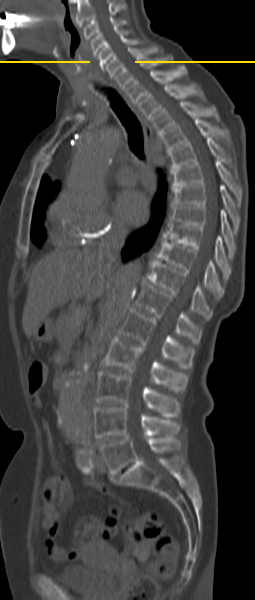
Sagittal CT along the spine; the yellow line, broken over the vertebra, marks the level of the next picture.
The slice is at C6.
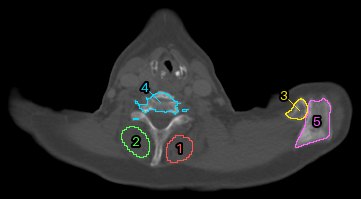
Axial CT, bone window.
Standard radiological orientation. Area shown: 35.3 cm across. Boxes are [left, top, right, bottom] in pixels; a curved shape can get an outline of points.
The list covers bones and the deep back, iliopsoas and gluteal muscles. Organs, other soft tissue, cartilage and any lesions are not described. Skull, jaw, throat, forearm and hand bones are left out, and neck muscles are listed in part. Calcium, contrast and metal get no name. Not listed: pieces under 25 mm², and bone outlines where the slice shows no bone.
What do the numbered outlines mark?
1: left deep back muscles (part)
2: right deep back muscles (part)
3: left clavicle
4: C6 vertebra
5: left scapula
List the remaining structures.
Part of C7: outline 133,112 143,113 159,130 165,129 178,115 186,115 191,120 178,123 172,129 161,144 157,165 150,165 155,156 155,138 148,123 138,117 132,119